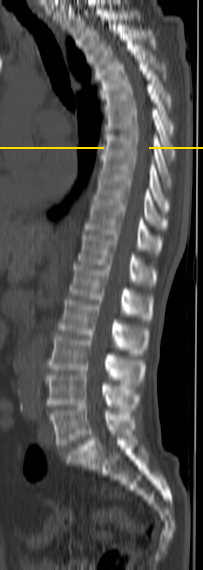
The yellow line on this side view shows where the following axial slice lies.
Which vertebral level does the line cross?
The slice is at T8.
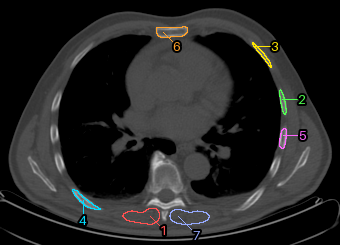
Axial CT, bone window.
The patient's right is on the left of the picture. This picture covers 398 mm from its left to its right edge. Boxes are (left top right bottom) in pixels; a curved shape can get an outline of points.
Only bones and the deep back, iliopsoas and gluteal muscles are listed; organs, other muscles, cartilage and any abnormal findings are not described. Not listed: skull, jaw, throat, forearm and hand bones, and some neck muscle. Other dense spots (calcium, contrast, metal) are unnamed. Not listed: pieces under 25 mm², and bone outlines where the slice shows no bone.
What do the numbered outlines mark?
1: right deep back muscles
2: left 5th rib
3: left 4th rib
4: right 8th rib
5: left 6th rib
6: sternum
7: left deep back muscles
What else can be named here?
Part of T7: (162 211 167 219)
T8 vertebra: (151 163 182 193) and (147 199 184 209)
Left 7th rib: (270 158 279 176)
Left 8th rib: (234 188 263 211)
Right 4th rib: (71 44 91 68)
Right 5th rib: (51 92 60 111)
Right 6th rib: (51 125 58 143)
Right 7th rib: (55 154 64 173)
Left scapula: outline 307,147 309,148 309,151 305,163 283,184 278,185 292,172 300,156
Right scapula: outline 29,157 36,163 41,172 50,181 55,189 54,190 33,171 28,160